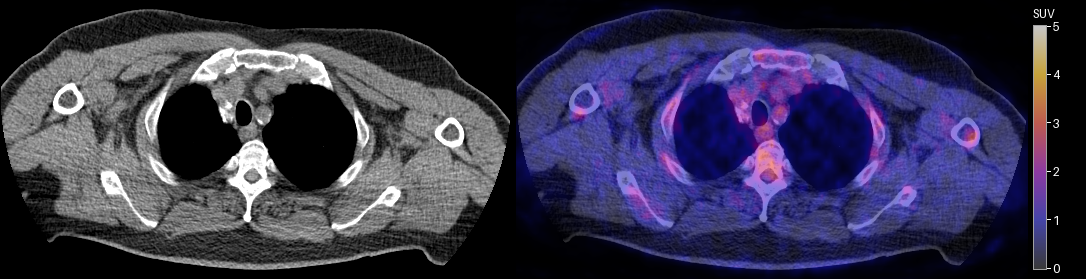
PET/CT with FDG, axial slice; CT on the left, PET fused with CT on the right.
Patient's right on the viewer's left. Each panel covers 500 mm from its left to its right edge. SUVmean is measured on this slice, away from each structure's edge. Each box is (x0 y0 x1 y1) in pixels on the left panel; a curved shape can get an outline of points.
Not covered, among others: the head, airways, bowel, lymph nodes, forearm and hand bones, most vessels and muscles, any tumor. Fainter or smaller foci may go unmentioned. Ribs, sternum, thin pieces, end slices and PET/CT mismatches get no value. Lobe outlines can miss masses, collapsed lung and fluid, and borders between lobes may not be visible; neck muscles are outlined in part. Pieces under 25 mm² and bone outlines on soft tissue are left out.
Chest.
Left upper lobe, (263 86 354 188), SUVmean about 0.6. Right upper lobe (158 85 240 177): SUVmean about 0.8. The left deep back muscles are at (255 192 288 225), SUVmean about 0.7. Right deep back muscles (209 188 243 221): SUVmean about 1.1. Left humerus, (435 117 463 147), SUVmean about 1.6. Right humerus, (53 83 83 113), SUVmean about 1.1. The left scapula is at outline 390,185 399,190 399,195 391,206 378,204 368,209 355,223 340,229 333,227 333,224 345,224 355,219, SUVmean about 1.4. Right scapula, outline 106,169 115,172 134,209 145,219 155,222 154,225 145,224 122,196 107,193 102,180 102,173, SUVmean about 1.1. Sternum: (234 49 297 71). The vertebrae (parts of two levels) are at (238 140 267 156) and outline 240,158 265,158 265,179 273,183 254,195 249,221 243,220 246,195 228,181 237,174, SUVmean about 1.8. Right ribs: (191 60 217 80) and (146 89 165 137) and (228 157 236 168) and (151 158 176 184). Left ribs at (313 69 331 88) and (355 111 368 145) and (268 160 274 169) and (338 161 360 185).